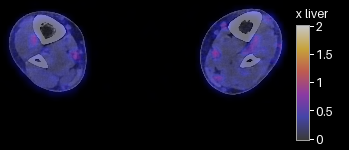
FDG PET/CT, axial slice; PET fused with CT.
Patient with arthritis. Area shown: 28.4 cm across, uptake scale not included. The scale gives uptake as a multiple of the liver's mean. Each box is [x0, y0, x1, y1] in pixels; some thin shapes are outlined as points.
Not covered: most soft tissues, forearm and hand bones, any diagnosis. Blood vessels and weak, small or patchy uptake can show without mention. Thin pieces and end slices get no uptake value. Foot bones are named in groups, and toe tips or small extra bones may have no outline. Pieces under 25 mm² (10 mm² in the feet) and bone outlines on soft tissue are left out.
Lower legs.
Anatomy and uptake:
- Left fibula: [241, 54, 259, 67]
- Right fibula: [29, 54, 47, 68]
- Left tibia: [229, 11, 262, 42]; about 0.1 x liver
- Right tibia: [32, 14, 65, 44]; about 0.1 x liver